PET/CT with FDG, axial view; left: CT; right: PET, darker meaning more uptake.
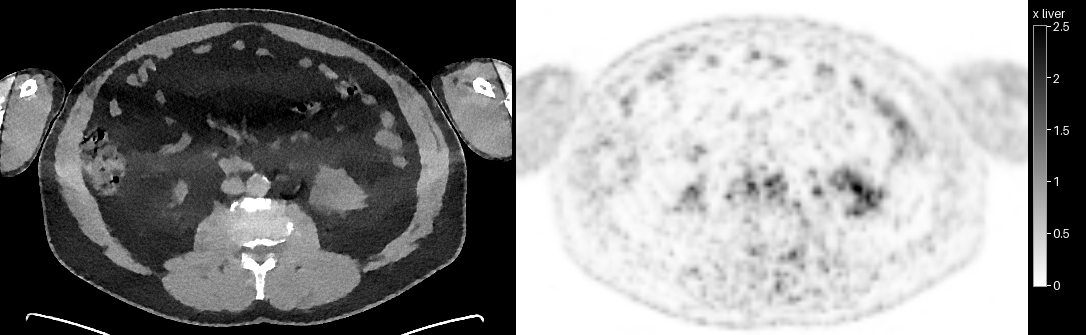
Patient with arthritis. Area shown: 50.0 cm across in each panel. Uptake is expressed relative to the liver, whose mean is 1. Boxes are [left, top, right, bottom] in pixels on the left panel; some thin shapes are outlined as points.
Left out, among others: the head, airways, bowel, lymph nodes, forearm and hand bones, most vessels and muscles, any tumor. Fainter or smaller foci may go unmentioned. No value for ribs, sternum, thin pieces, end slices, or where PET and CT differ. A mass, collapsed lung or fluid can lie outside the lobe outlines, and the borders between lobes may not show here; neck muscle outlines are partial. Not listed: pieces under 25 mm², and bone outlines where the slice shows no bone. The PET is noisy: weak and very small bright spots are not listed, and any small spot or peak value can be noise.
The slice passes through the abdomen.
[{"structure": "left kidney", "location": "[316, 167, 363, 211]", "uptake": "mean uptake 1.4 times the liver's"}, {"structure": "right kidney", "location": "[173, 183, 186, 200]"}, {"structure": "aorta", "location": "[245, 173, 269, 195]", "uptake": "mean uptake 1.3 times the liver's"}, {"structure": "inferior vena cava", "location": "[222, 178, 243, 194]", "uptake": "mean uptake 1.4 times the liver's"}, {"structure": "left deep back muscles", "location": "[268, 262, 354, 306]", "uptake": "mean uptake 0.3 times the liver's"}, {"structure": "right deep back muscles", "location": "[169, 267, 253, 307]", "uptake": "mean uptake 0.3 times the liver's"}, {"structure": "left psoas", "location": "[289, 208, 316, 252]", "uptake": "mean uptake 0.4 times the liver's"}, {"structure": "right psoas", "location": "[195, 208, 227, 257]", "uptake": "mean uptake 0.2 times the liver's"}, {"structure": "vertebrae (parts of two levels)", "location": "[230, 200, 272, 212] and outline 247,258 258,267 263,266 270,258 275,263 274,268 264,273 263,298 256,298 258,292 255,273 251,269 244,268 244,261"}]
On PET there is increased uptake at [337, 184, 345, 193], in or next to the left kidney (peak over 2.5 x liver, where the scale ends).